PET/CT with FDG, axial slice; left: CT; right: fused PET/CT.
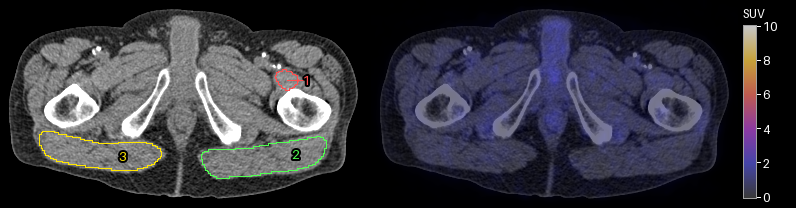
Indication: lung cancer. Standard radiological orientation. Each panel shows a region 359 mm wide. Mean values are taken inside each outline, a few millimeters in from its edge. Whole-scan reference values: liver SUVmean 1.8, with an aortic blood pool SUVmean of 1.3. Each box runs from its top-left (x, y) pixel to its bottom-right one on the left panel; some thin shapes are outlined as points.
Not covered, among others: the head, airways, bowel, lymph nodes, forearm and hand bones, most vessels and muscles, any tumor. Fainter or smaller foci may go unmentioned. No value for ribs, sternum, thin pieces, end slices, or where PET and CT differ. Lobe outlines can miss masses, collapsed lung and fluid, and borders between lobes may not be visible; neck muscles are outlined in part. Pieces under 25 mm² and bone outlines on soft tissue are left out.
The slice passes through the pelvis.
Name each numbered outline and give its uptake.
1: left iliopsoas, SUVmean 0.9
2: left gluteus maximus, SUVmean 0.5
3: right gluteus maximus, SUVmean 0.6
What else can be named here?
Right iliopsoas: (76, 75) to (84, 84)
Left inferior pubic (ischiopubic) ramus and ischium: outline (197, 71) (204, 73) (208, 93) (216, 107) (241, 128) (238, 141) (226, 144) (214, 130) (194, 84); SUVmean 0.6
Right inferior pubic (ischiopubic) ramus and ischium: outline (162, 70) (169, 73) (169, 83) (159, 96) (149, 121) (139, 135) (125, 135) (123, 120) (138, 110) (153, 93); SUVmean 0.5
Left femur: (277, 88) to (330, 131); SUVmean 0.5
Right femur: (44, 84) to (97, 128); SUVmean 0.4